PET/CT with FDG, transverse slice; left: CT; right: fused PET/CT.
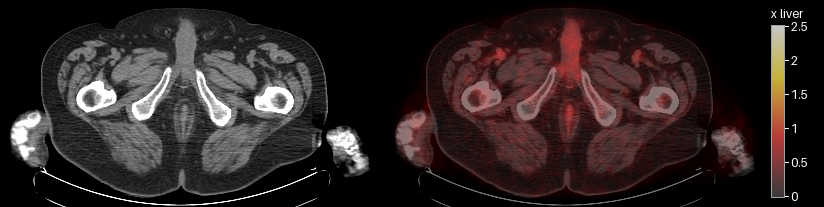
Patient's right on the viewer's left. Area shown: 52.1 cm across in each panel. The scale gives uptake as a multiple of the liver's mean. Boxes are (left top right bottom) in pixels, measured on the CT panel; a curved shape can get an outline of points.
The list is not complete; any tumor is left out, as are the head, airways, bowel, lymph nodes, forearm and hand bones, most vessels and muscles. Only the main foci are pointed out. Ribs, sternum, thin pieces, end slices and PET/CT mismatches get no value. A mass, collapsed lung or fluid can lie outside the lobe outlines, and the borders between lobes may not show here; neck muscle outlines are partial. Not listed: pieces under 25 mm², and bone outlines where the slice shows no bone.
Pelvic level.
[{"structure": "left gluteus maximus", "location": "(204 124 271 171)", "uptake": "mean uptake 0.2 times the liver's"}, {"structure": "right gluteus maximus", "location": "(95 122 160 170)", "uptake": "mean uptake 0.3 times the liver's"}, {"structure": "left inferior pubic (ischiopubic) ramus and ischium", "location": "outline 197,70 201,72 206,86 214,97 230,110 230,116 223,125 217,125 211,118 209,108 198,87", "uptake": "mean uptake 0.3 times the liver's"}, {"structure": "right inferior pubic (ischiopubic) ramus and ischium", "location": "outline 168,67 170,69 168,81 155,102 151,114 145,119 136,118 132,111 133,103 153,90", "uptake": "mean uptake 0.3 times the liver's"}, {"structure": "left femur", "location": "(255 86 293 113)", "uptake": "mean uptake 0.2 times the liver's"}, {"structure": "right femur", "location": "(76 81 115 111)", "uptake": "mean uptake 0.4 times the liver's"}]